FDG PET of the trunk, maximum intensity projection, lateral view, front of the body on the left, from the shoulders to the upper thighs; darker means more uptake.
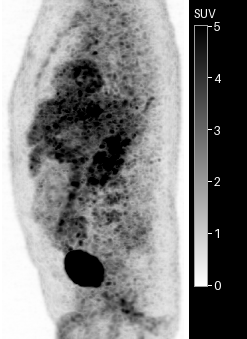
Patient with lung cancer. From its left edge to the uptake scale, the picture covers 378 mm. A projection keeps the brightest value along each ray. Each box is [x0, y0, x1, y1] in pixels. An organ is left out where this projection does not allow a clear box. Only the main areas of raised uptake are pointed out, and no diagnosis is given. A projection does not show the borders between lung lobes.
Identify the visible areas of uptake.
Visible uptake, head to foot:
- Heart: [44, 52, 116, 104]; peak above the display maximum of SUV 5
- Bladder: [62, 248, 107, 288]; peak above the display maximum of SUV 5
- Kidney region: [79, 128, 136, 192]; peak above the display maximum of SUV 5
An area of increased uptake lies at the level of the abdomen, covering [47, 146, 85, 165]; peak above the display maximum of SUV 5. Focal uptake at the level of the abdomen, at [98, 138, 105, 149]: peak above the display maximum of SUV 5. A focus of increased uptake lies at the level of the abdomen, at [114, 128, 125, 135]; peak above the display maximum of SUV 5.
Further increased uptake at [68, 170, 80, 189], [67, 188, 76, 201], [57, 218, 65, 227], [119, 298, 125, 306], [121, 308, 130, 314] and [30, 155, 38, 162] (brightest of these: peak above the display maximum of SUV 5) lies outside the named organs, though on this projection it may overlap them.